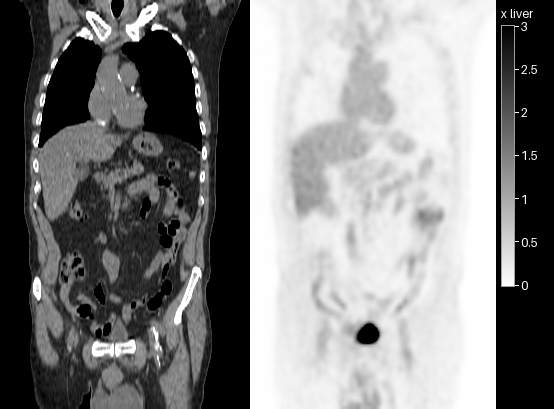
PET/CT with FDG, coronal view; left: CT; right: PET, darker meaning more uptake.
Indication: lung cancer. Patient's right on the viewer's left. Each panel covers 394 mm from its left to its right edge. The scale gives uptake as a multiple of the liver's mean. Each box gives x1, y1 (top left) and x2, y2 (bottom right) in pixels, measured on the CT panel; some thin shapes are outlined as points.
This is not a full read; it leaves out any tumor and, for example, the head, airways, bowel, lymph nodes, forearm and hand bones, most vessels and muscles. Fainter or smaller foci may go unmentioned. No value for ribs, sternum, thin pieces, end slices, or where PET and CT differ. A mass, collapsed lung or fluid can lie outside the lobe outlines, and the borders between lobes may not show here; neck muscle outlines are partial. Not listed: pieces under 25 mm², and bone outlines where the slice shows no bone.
The plane lies in the middle of the trunk.
Outlined structures:
Urinary bladder: x1=109 y1=325 x2=127 y2=342; peak over 3 x liver, where the scale ends
Gallbladder: x1=75 y1=169 x2=86 y2=180
Liver: x1=39 y1=122 x2=129 y2=221; mean uptake on this slice 1.0 times the whole liver's mean
Left lower lobe: x1=146 y1=100 x2=201 y2=149; mean uptake 0.1 times the liver's
Right lower lobe: outline 59,116 88,116 88,118 85,121 78,121 77,124 64,124 55,133 47,136 44,143 39,146 42,125 48,125 49,122 52,122 53,119 58,119; mean uptake 0.3 times the liver's
Right middle lobe: x1=42 y1=78 x2=92 y2=124; mean uptake 0.2 times the liver's
Left upper lobe: x1=122 y1=31 x2=194 y2=121; mean uptake 0.1 times the liver's
Right upper lobe: x1=51 y1=37 x2=101 y2=80; mean uptake 0.2 times the liver's
Pancreas: outline 134,159 137,159 144,169 141,174 133,174 132,177 127,177 126,174 120,174 119,171 116,177 110,178 115,183 111,183 110,186 103,186 103,175 109,175 110,172 115,172 116,169 132,169; mean uptake 0.7 times the liver's
Spleen: x1=190 y1=172 x2=194 y2=177
Stomach: x1=133 y1=131 x2=162 y2=155; mean uptake 0.6 times the liver's
Left thyroid lobe: x1=119 y1=3 x2=129 y2=21
Right thyroid lobe: x1=103 y1=0 x2=115 y2=21
Myocardium: outline 128,94 142,97 147,106 144,121 138,127 121,127 120,124 117,124 114,115 113,106 116,115 122,122 127,122 128,125 131,125 132,122 138,121 141,115 140,103 136,102 135,99 131,99
Right atrium: x1=86 y1=81 x2=111 y2=124; mean uptake 0.8 times the liver's
Left ventricle: x1=113 y1=94 x2=140 y2=124; mean uptake 0.8 times the liver's
Aorta: x1=97 y1=53 x2=123 y2=96; mean uptake 0.8 times the liver's
Left external iliac or femoral artery: x1=152 y1=322 x2=161 y2=352
Right external iliac or femoral artery: x1=67 y1=328 x2=73 y2=349
Left external iliac or femoral vein: x1=148 y1=328 x2=154 y2=352
Right femoral vein: x1=74 y1=337 x2=77 y2=346
Portal and splenic vein: x1=111 y1=175 x2=126 y2=180 and x1=81 y1=159 x2=88 y2=161
Pulmonary artery: x1=119 y1=62 x2=137 y2=83; mean uptake 0.8 times the liver's
Left gluteus minimus: x1=188 y1=290 x2=197 y2=317
Left iliopsoas: x1=161 y1=284 x2=186 y2=349; mean uptake 0.3 times the liver's
Right iliopsoas: x1=45 y1=303 x2=62 y2=336
Left ilium: outline 193,269 199,269 200,277 197,278 189,302 182,309 180,321 176,324 174,318 179,306 182,305
Left pubic bone: x1=116 y1=340 x2=134 y2=355; mean uptake 0.5 times the liver's
Right pubic bone: x1=92 y1=340 x2=112 y2=355; mean uptake 0.6 times the liver's
Right ilium: x1=33 y1=278 x2=40 y2=299
Left clavicle: outline 153,3 156,6 155,15 150,21 140,25 137,40 131,40 126,30 127,25 133,25 134,22 137,22 143,9 146,9 147,6 152,6; mean uptake 0.2 times the liver's
Right clavicle: x1=86 y1=12 x2=110 y2=40; mean uptake 0.5 times the liver's
Right ribs: x1=77 y1=31 x2=83 y2=36 and x1=64 y1=41 x2=69 y2=49 and x1=51 y1=59 x2=56 y2=68 and x1=45 y1=75 x2=50 y2=86 and x1=40 y1=94 x2=44 y2=105 and x1=37 y1=112 x2=41 y2=124 and x1=34 y1=134 x2=38 y2=146 and x1=33 y1=159 x2=37 y2=171 and x1=35 y1=184 x2=39 y2=189
Left ribs: x1=152 y1=22 x2=166 y2=30 and x1=173 y1=34 x2=180 y2=43 and x1=187 y1=50 x2=193 y2=61 and x1=193 y1=69 x2=197 y2=77 and x1=195 y1=84 x2=199 y2=96 and x1=196 y1=103 x2=200 y2=115 and x1=200 y1=122 x2=205 y2=133 and x1=202 y1=147 x2=206 y2=158 and x1=201 y1=172 x2=204 y2=180